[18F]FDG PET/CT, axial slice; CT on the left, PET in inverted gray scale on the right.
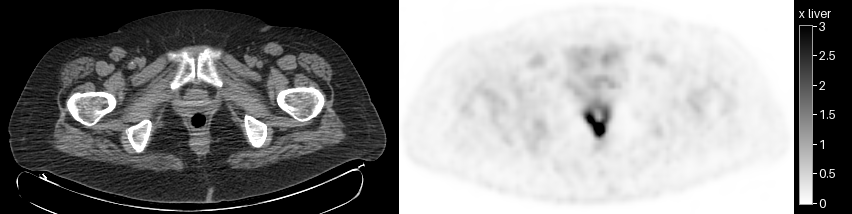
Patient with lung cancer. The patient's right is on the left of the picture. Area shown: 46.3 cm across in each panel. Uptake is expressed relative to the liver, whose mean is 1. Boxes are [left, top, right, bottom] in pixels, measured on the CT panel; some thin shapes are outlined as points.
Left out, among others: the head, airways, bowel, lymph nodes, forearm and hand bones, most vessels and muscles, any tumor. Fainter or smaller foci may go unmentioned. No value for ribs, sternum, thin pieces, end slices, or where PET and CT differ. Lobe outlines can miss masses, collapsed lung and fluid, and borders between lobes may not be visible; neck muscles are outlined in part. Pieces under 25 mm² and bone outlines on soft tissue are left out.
Pelvic level.
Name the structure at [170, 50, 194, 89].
Right pubic bone, mean uptake 0.7 times the liver's.
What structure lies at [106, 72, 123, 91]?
Right iliopsoas, mean uptake 0.5 times the liver's.
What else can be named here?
Left femur: [277, 87, 323, 121]; mean uptake 0.4 times the liver's
Left ischium: [245, 116, 266, 146]; mean uptake 0.4 times the liver's
Right gluteus maximus: outline 63,125 71,126 127,154 167,155 177,159 181,166 176,170 151,170 99,161 68,152 56,139; mean uptake 0.2 times the liver's
Left gluteus maximus: outline 328,116 333,117 340,127 340,135 335,141 269,166 231,166 230,158 234,154 263,150 295,133 317,127; mean uptake 0.2 times the liver's
Left pubic bone: [197, 49, 221, 86]; mean uptake 0.7 times the liver's
Left iliopsoas: [269, 69, 286, 87]; mean uptake 0.3 times the liver's
Right ischium: [128, 120, 150, 151]; mean uptake 0.6 times the liver's
Right femur: [68, 91, 116, 125]; mean uptake 0.5 times the liver's
There is also increased uptake at [186, 111, 207, 136] (peak above 3 times the liver's mean, the top of the scale).